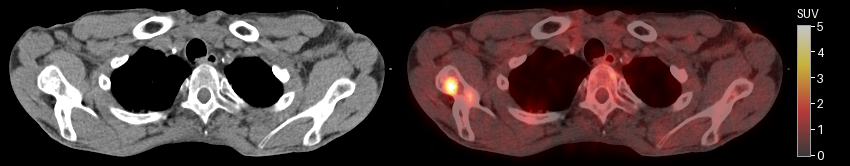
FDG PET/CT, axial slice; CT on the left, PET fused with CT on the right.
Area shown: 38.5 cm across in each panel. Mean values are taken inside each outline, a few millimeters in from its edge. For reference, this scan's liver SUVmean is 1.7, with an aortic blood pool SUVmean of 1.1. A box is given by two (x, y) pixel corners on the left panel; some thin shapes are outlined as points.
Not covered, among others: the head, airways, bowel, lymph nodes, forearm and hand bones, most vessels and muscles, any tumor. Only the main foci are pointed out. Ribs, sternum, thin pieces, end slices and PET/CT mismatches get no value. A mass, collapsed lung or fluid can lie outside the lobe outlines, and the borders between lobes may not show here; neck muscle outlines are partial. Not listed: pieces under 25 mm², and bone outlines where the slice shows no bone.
Thoracic level.
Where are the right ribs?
At (111, 55)-(127, 68) and (100, 75)-(110, 89) and (111, 109)-(164, 123).
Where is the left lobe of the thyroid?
At (203, 27)-(217, 40).
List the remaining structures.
Left clavicle: (228, 20)-(257, 40); mean SUV 0.5
Left scapula: outline (341, 78) (352, 82) (354, 89) (335, 103) (321, 124) (314, 143) (303, 142) (312, 125) (309, 118) (295, 118) (273, 132) (295, 114) (319, 102) (332, 84); mean SUV 1.0
Left ribs: (272, 67)-(288, 82) and (221, 79)-(239, 102) and (275, 92)-(293, 109)
Right clavicle: (134, 16)-(173, 38); mean SUV 0.5
Vertebrae (parts of two levels): (195, 65)-(217, 76) and (181, 71)-(237, 122); mean SUV 1.3
Upper lobe of the left lung: (226, 58)-(281, 105); mean SUV 0.5, well below the liver
Right lobe of the thyroid: (187, 26)-(202, 38)
Right paraspinal muscles: (168, 110)-(199, 134); mean SUV 0.6
Upper lobe of the right lung: (112, 47)-(190, 109); mean SUV 0.5, well below the liver
Left paraspinal muscles: (211, 110)-(239, 134); mean SUV 0.6
Right scapula: outline (49, 66) (60, 71) (79, 92) (81, 105) (93, 114) (81, 109) (72, 112) (74, 140) (62, 134) (55, 115) (55, 97) (38, 85) (39, 74); mean SUV 1.8